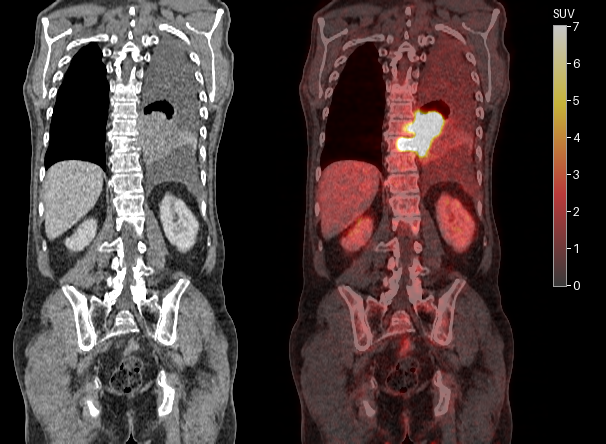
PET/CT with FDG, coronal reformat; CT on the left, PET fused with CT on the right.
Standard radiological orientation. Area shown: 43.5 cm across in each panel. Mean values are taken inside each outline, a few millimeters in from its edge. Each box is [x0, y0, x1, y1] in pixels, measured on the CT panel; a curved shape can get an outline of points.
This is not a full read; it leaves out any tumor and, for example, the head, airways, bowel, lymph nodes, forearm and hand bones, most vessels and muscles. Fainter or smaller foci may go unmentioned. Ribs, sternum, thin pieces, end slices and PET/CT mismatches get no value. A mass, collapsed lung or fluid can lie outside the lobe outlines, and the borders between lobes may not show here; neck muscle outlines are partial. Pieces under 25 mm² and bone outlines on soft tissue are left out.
The plane lies in the back part of the trunk.
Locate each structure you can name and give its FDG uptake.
| Structure | Location | Uptake |
|---|---|---|
| left kidney | [159, 193, 198, 250] | SUVmean 2.3 |
| right kidney | [64, 219, 96, 250] | SUVmean 2.3 |
| liver | [43, 159, 102, 239] | SUVmean 1.7 |
| left lower lobe | [144, 99, 172, 117] | - |
| right lower lobe | [45, 67, 108, 169] | SUVmean 0.4 |
| left upper lobe | [167, 116, 171, 119] | - |
| right upper lobe | [67, 43, 103, 72] | SUVmean 0.4 |
| left deep back muscles | [134, 6, 154, 44] | SUVmean 0.8 |
| right deep back muscles | [106, 11, 127, 46] and [98, 270, 104, 273] | SUVmean 0.6 |
| left gluteus maximus | [182, 388, 219, 443] and [211, 343, 226, 379] | SUVmean 0.3 |
| right gluteus maximus | [26, 333, 86, 443] | SUVmean 0.3 |
| left gluteus medius | [179, 287, 215, 359] | SUVmean 0.4 |
| right gluteus medius | [42, 289, 76, 359] | SUVmean 0.3 |
| left psoas | [146, 208, 166, 269] | SUVmean 0.6 |
| right psoas | [98, 212, 111, 241] | - |
| left ilium | [157, 279, 188, 344] | SUVmean 1.2 |
| left hip bone | [157, 371, 173, 415] | SUVmean 0.7 |
| right ilium | [61, 285, 93, 349] | SUVmean 1.1 |
| right ischium | [87, 399, 98, 417] | - |
| right hip bone | [94, 378, 98, 387] | - |
| sacrum | [87, 296, 137, 344] and [134, 296, 161, 338] | SUVmean 1.1 |
| left scapula | outline 218,9 221,9 222,12 209,39 214,69 214,95 211,100 209,96 212,87 210,47 204,35 190,31 186,24 208,32 213,25 | - |
| right scapula | outline 44,17 47,19 48,36 55,37 67,30 70,31 54,40 50,45 49,59 43,79 45,88 45,95 43,96 43,71 48,53 48,45 42,23 | - |
| vertebrae (parts of 17 levels) | [129, 7, 133, 14] and [130, 21, 133, 25] and [128, 32, 132, 38] and [111, 36, 116, 44] and [141, 36, 148, 46] and [122, 41, 138, 51] and [111, 52, 125, 65] and [132, 52, 141, 61] and [116, 64, 121, 81] and [129, 67, 135, 85] and [113, 84, 137, 100] and [112, 103, 137, 117] and [110, 120, 137, 136] and [111, 137, 140, 151] and [110, 152, 140, 171] and [111, 174, 142, 192] and [113, 195, 143, 214] and [116, 215, 143, 235] and [100, 238, 122, 256] and [138, 242, 145, 252] and [111, 257, 124, 288] and [133, 257, 152, 280] and [120, 259, 121, 265] and [108, 277, 110, 286] and outline 141,277 144,281 144,288 154,290 155,293 141,291 134,297 131,287 135,287 and [109, 285, 121, 299] | SUVmean 1.9 |
| right ribs | outline 96,36 107,36 107,40 87,40 86,42 76,44 67,50 68,45 76,39 89,39 90,37 and [103, 49, 110, 55] and [59, 56, 69, 66] and [106, 64, 112, 72] and [53, 71, 61, 81] and [110, 81, 114, 93] and [49, 88, 56, 98] and [111, 97, 113, 104] and [46, 107, 52, 119] and [43, 133, 47, 143] and [108, 133, 109, 140] and [40, 167, 44, 181] and [109, 182, 110, 186] and [39, 202, 41, 214] and [42, 242, 45, 250] | - |
| left ribs | outline 160,24 166,24 167,26 171,26 175,30 181,32 183,36 187,37 188,44 180,36 175,35 170,31 166,31 165,29 159,29 and [149, 36, 157, 42] and [190, 52, 199, 65] and [144, 52, 149, 61] and [137, 69, 141, 78] and [196, 73, 203, 83] and [136, 82, 140, 93] and [200, 92, 205, 102] and [200, 109, 206, 119] and [200, 127, 205, 138] and [200, 146, 204, 156] and [202, 170, 204, 183] and [202, 200, 204, 213] and [208, 238, 209, 244] | - |
An area of increased uptake lies in the chest, left of the midline, next to the left lower lobe and the spine, covering [120, 107, 170, 156]; peak above SUV 7, the top of the scale.